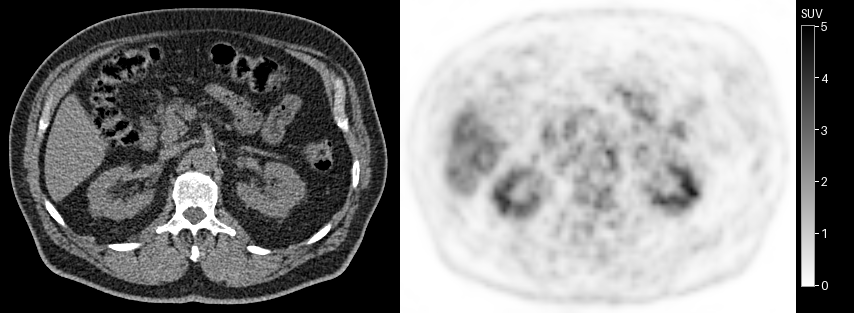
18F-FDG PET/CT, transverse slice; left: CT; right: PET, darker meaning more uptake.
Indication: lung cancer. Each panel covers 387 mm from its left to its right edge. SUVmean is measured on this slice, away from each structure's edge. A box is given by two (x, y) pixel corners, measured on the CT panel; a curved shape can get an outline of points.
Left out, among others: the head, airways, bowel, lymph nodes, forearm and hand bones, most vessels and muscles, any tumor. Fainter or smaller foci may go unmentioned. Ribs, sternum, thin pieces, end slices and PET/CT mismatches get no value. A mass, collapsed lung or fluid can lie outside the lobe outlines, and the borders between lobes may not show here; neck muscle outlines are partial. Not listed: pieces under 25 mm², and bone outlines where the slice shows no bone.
The slice passes through the abdomen.
[{"structure": "left kidney", "location": "(238, 161)-(304, 216)", "uptake": "SUVmean 2.9, above the liver"}, {"structure": "right kidney", "location": "(87, 166)-(152, 219)", "uptake": "SUVmean 2.7, above the liver"}, {"structure": "liver", "location": "(44, 94)-(106, 200)", "uptake": "SUVmean 2.1"}, {"structure": "pancreas", "location": "(155, 101)-(187, 144)", "uptake": "SUVmean 1.7, below the liver"}, {"structure": "aorta", "location": "(192, 145)-(217, 170)", "uptake": "SUVmean 2.0, similar to the liver"}, {"structure": "inferior vena cava", "location": "(159, 145)-(180, 159)"}, {"structure": "portal and splenic vein", "location": "(188, 112)-(194, 117)"}, {"structure": "left deep back muscles", "location": "(201, 235)-(275, 282)", "uptake": "SUVmean 0.7"}, {"structure": "right deep back muscles", "location": "(105, 237)-(187, 281)", "uptake": "SUVmean 0.7"}, {"structure": "right psoas", "location": "(164, 195)-(171, 211)"}, {"structure": "vertebrae (parts of two levels)", "location": "(158, 172)-(234, 234) and (192, 246)-(198, 259)", "uptake": "SUVmean 1.8"}, {"structure": "right ribs", "location": "(45, 200)-(63, 224) and (108, 243)-(137, 250)"}, {"structure": "left ribs", "location": "(338, 121)-(346, 128) and (353, 160)-(358, 185) and (309, 225)-(329, 242) and (248, 246)-(269, 253)"}]
Increased uptake in or close to the left kidney lies at (283, 182)-(295, 195); peak SUV 4.6 in this picture.